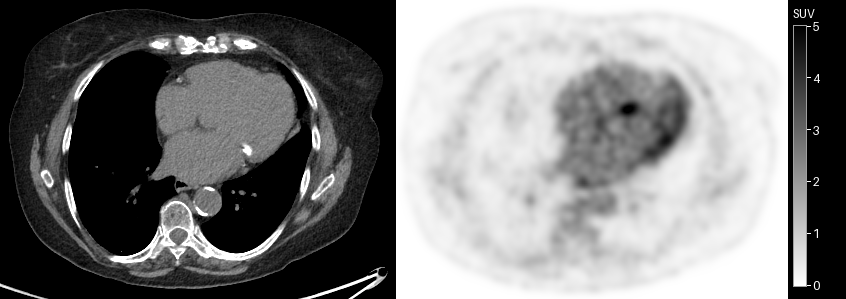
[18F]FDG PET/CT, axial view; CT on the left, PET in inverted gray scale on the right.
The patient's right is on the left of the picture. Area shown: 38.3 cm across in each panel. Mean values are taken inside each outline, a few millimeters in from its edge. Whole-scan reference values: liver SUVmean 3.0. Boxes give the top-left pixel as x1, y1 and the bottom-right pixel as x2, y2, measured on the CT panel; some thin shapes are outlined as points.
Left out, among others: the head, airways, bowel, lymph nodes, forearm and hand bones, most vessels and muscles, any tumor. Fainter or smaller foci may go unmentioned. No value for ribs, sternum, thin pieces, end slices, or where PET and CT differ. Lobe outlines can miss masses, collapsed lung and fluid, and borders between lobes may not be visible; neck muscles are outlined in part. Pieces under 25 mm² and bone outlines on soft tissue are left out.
The slice passes through the chest.
[{"structure": "left lower lobe", "location": "x1=203 y1=130 x2=311 y2=252", "uptake": "SUVmean about 0.6, well below the liver"}, {"structure": "right lower lobe", "location": "x1=69 y1=122 x2=174 y2=255", "uptake": "SUVmean about 0.6, well below the liver"}, {"structure": "right middle lobe", "location": "x1=72 y1=51 x2=167 y2=143", "uptake": "SUVmean about 0.5, well below the liver"}, {"structure": "left upper lobe", "location": "x1=283 y1=67 x2=305 y2=107 and x1=300 y1=125 x2=307 y2=130"}, {"structure": "myocardium", "location": "outline 267,74 280,77 288,85 294,102 294,116 279,146 263,160 250,163 245,157 265,146 283,120 285,103 280,89 272,82 263,82 238,108 215,108 246,82", "uptake": "SUVmean about 3.1, similar to the liver"}, {"structure": "left atrium", "location": "x1=166 y1=130 x2=242 y2=180", "uptake": "SUVmean about 2.6, similar to the liver"}, {"structure": "right atrium", "location": "x1=154 y1=83 x2=199 y2=134", "uptake": "SUVmean about 2.4, below the liver"}, {"structure": "left ventricle", "location": "x1=212 y1=82 x2=284 y2=156", "uptake": "SUVmean about 3.0, similar to the liver"}, {"structure": "right ventricle", "location": "x1=186 y1=60 x2=258 y2=110", "uptake": "SUVmean about 2.4, below the liver"}, {"structure": "aorta", "location": "x1=194 y1=187 x2=222 y2=215", "uptake": "SUVmean about 2.3, below the liver"}, {"structure": "left deep back muscles", "location": "x1=183 y1=251 x2=216 y2=267", "uptake": "SUVmean about 0.9"}, {"structure": "right deep back muscles", "location": "x1=148 y1=251 x2=172 y2=267", "uptake": "SUVmean about 1.1"}, {"structure": "left scapula", "location": "x1=312 y1=175 x2=334 y2=198"}, {"structure": "right scapula", "location": "x1=42 y1=171 x2=51 y2=186"}, {"structure": "sternum", "location": "x1=184 y1=40 x2=215 y2=53"}, {"structure": "vertebrae (parts of two levels)", "location": "outline 172,201 183,203 190,211 192,234 208,256 184,245 188,233 175,227 168,233 173,244 164,245 152,257 164,237 162,208 and x1=169 y1=248 x2=185 y2=258", "uptake": "SUVmean about 2.0"}, {"structure": "right ribs", "location": "x1=74 y1=67 x2=97 y2=100 and x1=63 y1=127 x2=70 y2=153 and x1=65 y1=182 x2=79 y2=227 and outline 160,227 162,235 146,258 132,262 115,261 110,258 110,256 128,256 140,252 149,245"}, {"structure": "left ribs", "location": "x1=297 y1=74 x2=316 y2=109 and x1=312 y1=128 x2=319 y2=150 and x1=300 y1=170 x2=308 y2=200 and outline 196,227 208,243 231,254 251,251 280,231 264,250 238,260 211,255 194,233"}]